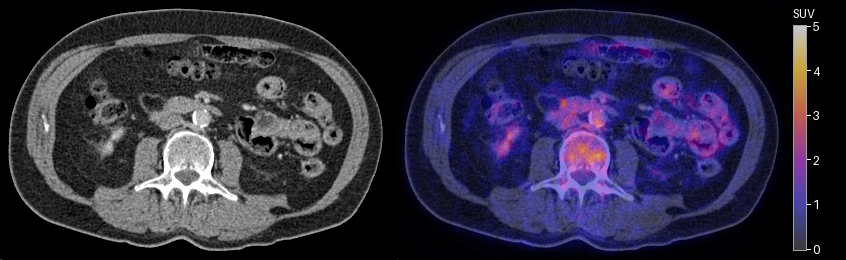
18F-FDG PET/CT, axial view; CT on the left, PET fused with CT on the right.
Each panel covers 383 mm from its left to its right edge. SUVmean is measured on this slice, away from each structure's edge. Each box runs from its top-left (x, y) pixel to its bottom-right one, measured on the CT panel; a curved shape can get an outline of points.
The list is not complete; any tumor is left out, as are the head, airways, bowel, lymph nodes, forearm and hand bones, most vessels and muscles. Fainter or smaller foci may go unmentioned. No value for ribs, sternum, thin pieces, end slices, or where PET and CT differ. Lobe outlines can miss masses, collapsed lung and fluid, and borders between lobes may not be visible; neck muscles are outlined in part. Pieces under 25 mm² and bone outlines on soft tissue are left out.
The slice passes through the abdomen.
On this slice:
- Right kidney: (102, 129) to (123, 153)
- Aorta: (192, 109) to (211, 126); SUVmean about 2.3
- Inferior vena cava: (159, 114) to (183, 128)
- Left deep back muscles: (190, 197) to (267, 236); SUVmean about 0.6
- Right deep back muscles: (101, 191) to (180, 230); SUVmean about 0.7
- Left psoas: (219, 141) to (240, 185); SUVmean about 0.8
- Right psoas: (135, 138) to (157, 177); SUVmean about 0.6
- Vertebra: outline (184, 131) (201, 135) (211, 143) (214, 157) (209, 174) (237, 199) (230, 199) (217, 191) (204, 193) (194, 186) (187, 192) (184, 203) (180, 186) (170, 188) (164, 197) (157, 186) (136, 190) (138, 184) (164, 173) (165, 146) (173, 135); SUVmean about 2.3